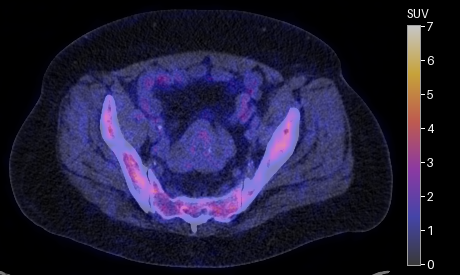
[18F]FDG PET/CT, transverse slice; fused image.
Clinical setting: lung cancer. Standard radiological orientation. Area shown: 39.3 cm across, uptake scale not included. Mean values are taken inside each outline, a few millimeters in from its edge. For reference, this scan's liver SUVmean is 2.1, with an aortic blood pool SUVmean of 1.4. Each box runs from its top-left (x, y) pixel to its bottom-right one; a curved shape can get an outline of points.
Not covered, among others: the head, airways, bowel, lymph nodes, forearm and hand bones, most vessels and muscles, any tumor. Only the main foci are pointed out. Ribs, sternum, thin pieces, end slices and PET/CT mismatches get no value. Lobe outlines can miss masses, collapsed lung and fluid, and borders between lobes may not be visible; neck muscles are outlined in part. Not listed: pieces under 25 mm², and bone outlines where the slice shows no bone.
The slice passes through the pelvis.
Left iliac artery at (252, 114) to (259, 124). The right iliac artery is at (148, 117) to (154, 124). Left external iliac vein at (246, 125) to (256, 141). Right iliac vein: (148, 125) to (157, 140). Left deep back muscles: (201, 224) to (222, 233). Right deep back muscles, (165, 219) to (190, 233), SUVmean about 0.7. The left gluteus maximus is at outline (340, 173) (348, 176) (347, 187) (342, 192) (282, 210) (254, 226) (240, 227) (241, 222) (282, 191) (325, 181), SUVmean about 0.6. The right gluteus maximus is at outline (68, 174) (87, 179) (116, 194) (142, 211) (151, 226) (129, 223) (101, 209) (69, 183), SUVmean about 0.7. The left gluteus medius is at (278, 91) to (342, 184), SUVmean about 0.8. Right gluteus medius, (58, 88) to (124, 187), SUVmean about 0.8. The left gluteus minimus is at (291, 102) to (316, 163), SUVmean about 0.9. Right gluteus minimus, (88, 88) to (113, 160), SUVmean about 0.9. Left iliopsoas (257, 85) to (293, 138): SUVmean about 0.9. The right iliopsoas is at (112, 84) to (147, 144), SUVmean about 1.1. Left ilium outline (291, 108) (299, 111) (293, 152) (243, 209) (241, 191) (245, 179) (251, 179) (257, 172) (275, 128) (285, 120): SUVmean about 2.2. Right ilium, outline (106, 96) (113, 97) (120, 132) (136, 151) (140, 163) (147, 168) (148, 210) (143, 209) (132, 195) (117, 156) (101, 135) (101, 110), SUVmean about 2.3. Sacrum, (149, 170) to (240, 232), SUVmean about 2.3.